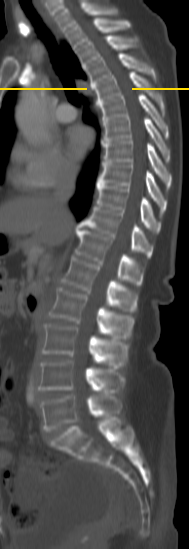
Sagittal CT along the spine; the yellow line, broken over the vertebra, marks the level of the next picture.
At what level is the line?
The slice is at T5.
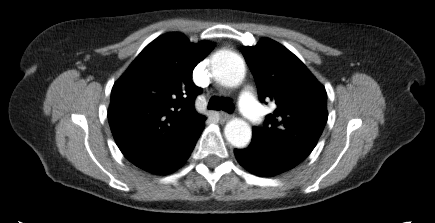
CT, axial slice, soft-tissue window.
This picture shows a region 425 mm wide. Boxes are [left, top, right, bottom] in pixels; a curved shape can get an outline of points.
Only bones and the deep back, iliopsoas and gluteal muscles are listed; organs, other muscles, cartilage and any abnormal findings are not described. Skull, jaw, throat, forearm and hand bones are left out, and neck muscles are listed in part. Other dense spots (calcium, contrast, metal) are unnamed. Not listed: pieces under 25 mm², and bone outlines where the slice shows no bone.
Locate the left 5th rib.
At [310, 141, 323, 163].
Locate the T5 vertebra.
At [196, 124, 227, 157] and [196, 166, 230, 190].
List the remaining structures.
Right 2nd rib: [136, 32, 159, 54]
Right 4th rib: [99, 106, 105, 123]
Left scapula: outline 352,119 359,119 361,123 350,133 346,149 337,163 319,181 317,188 307,191 307,188 338,158 346,144 347,126
Sternum: [202, 25, 246, 44]
Right scapula: outline 74,114 82,115 86,120 87,143 95,159 117,180 125,184 126,189 112,186 110,177 91,157 85,144 85,132 72,119
Left 2nd rib: [285, 43, 304, 62]
Right 3rd rib: [105, 80, 113, 94]
Right 5th rib: [108, 140, 121, 163]
Right 6th rib: [162, 164, 193, 182]
Part of T6: [216, 163, 226, 170] and [199, 164, 206, 168]
Right deep back muscles: [180, 175, 209, 194]
Left 6th rib: [231, 163, 276, 184]
Left 3rd rib: [325, 84, 333, 100]
Left deep back muscles: [217, 175, 246, 196]
Left 4th rib: [328, 111, 333, 128]